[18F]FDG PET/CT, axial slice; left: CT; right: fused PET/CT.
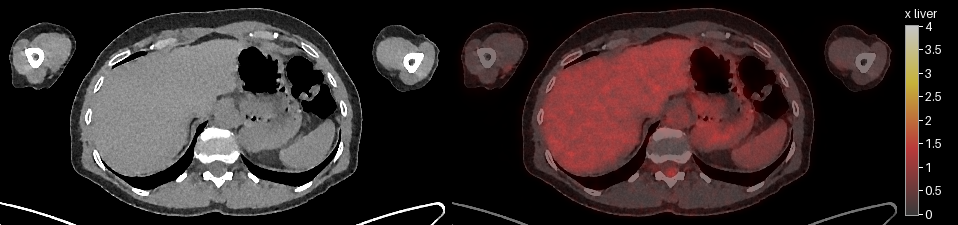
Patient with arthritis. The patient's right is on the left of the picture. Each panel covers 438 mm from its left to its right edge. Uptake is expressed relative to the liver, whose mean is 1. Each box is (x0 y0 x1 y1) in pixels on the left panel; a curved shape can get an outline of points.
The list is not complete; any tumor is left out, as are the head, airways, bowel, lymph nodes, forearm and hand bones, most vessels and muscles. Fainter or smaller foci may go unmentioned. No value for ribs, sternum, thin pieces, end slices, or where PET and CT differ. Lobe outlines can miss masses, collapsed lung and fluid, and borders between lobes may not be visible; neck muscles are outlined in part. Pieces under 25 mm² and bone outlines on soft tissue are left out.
Lower chest and upper abdomen.
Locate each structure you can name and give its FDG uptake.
[{"structure": "liver", "location": "(93 39 244 176)", "uptake": "mean uptake on this slice 1.0 times the whole liver's mean"}, {"structure": "left lower lobe", "location": "outline 336,149 332,159 314,178 298,185 259,178 244,161 267,171 301,174 317,168"}, {"structure": "right lower lobe", "location": "outline 202,123 203,128 192,146 191,161 174,179 155,187 139,188 121,178 149,177 174,165 186,153"}, {"structure": "right middle lobe", "location": "(126 53 140 59)"}, {"structure": "spleen", "location": "(279 120 335 170)", "uptake": "mean uptake 0.7 times the liver's"}, {"structure": "stomach", "location": "(238 43 301 150)", "uptake": "mean uptake 0.5 times the liver's"}, {"structure": "aorta", "location": "(215 106 238 127)", "uptake": "mean uptake 0.7 times the liver's"}, {"structure": "inferior vena cava", "location": "(189 108 197 116)"}, {"structure": "left deep back muscles", "location": "(223 180 287 206)", "uptake": "mean uptake 0.2 times the liver's"}, {"structure": "right deep back muscles", "location": "(155 181 214 203)", "uptake": "mean uptake 0.2 times the liver's"}, {"structure": "left humerus", "location": "(404 53 423 72)", "uptake": "mean uptake 0.1 times the liver's"}, {"structure": "right humerus", "location": "(24 46 43 67)", "uptake": "mean uptake 0.1 times the liver's"}, {"structure": "vertebrae (parts of two levels)", "location": "(199 128 231 141) and (199 152 237 162) and (202 172 232 187)"}, {"structure": "right ribs", "location": "(109 50 130 65) and (94 77 102 91) and (86 109 91 123) and (94 150 103 170) and (175 173 187 182) and (132 187 148 194)"}, {"structure": "left ribs", "location": "(301 43 317 56) and (328 72 336 85) and (340 101 345 114) and (334 141 342 160) and (247 174 259 182) and (295 181 311 191)"}]